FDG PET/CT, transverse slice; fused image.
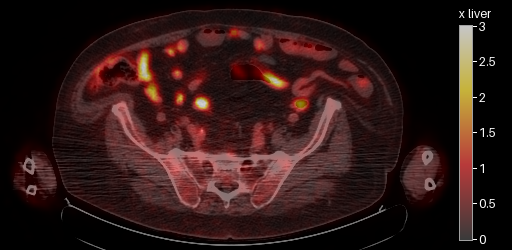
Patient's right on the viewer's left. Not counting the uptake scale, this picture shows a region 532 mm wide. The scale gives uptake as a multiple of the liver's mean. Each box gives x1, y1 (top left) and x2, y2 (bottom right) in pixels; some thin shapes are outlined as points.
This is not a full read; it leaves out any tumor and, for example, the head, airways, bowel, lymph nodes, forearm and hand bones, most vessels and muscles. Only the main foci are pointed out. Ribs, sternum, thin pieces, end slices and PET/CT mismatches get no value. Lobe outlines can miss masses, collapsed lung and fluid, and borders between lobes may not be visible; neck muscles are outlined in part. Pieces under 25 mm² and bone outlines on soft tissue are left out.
Pelvic level.
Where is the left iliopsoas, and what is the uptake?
Outline 320,107 323,113 319,126 304,148 288,153 273,144 272,133 280,127 286,129 290,139 304,134; mean uptake 0.3 times the liver's.
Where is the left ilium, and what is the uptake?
Outline 328,99 336,101 340,107 333,112 319,145 293,165 272,199 256,208 251,200 273,167 277,159 276,153 293,155 311,142 321,123; mean uptake 0.6 times the liver's.
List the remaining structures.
Sacrum: x1=177 y1=151 x2=276 y2=207; mean uptake 0.5 times the liver's
Right iliac artery: x1=161 y1=111 x2=165 y2=120
Right ilium: outline 121,102 125,103 136,136 147,147 164,155 171,150 178,150 176,156 199,198 196,206 191,207 180,201 163,165 124,132 112,111 113,106; mean uptake 0.7 times the liver's
Right gluteus maximus: x1=132 y1=179 x2=178 y2=209; mean uptake 0.3 times the liver's
Right deep back muscles: x1=200 y1=194 x2=221 y2=213; mean uptake 0.4 times the liver's
Left gluteus medius: outline 339,120 345,123 349,134 345,167 284,189 285,181 296,167 328,146; mean uptake 0.3 times the liver's
Right gluteus medius: outline 110,127 139,155 164,171 168,178 166,186 122,168 111,159 105,145 105,131; mean uptake 0.3 times the liver's
Left iliac vein: x1=253 y1=132 x2=264 y2=147
Left deep back muscles: x1=232 y1=197 x2=251 y2=214; mean uptake 0.3 times the liver's
Left gluteus maximus: x1=268 y1=180 x2=331 y2=213; mean uptake 0.3 times the liver's
Right iliopsoas: outline 134,118 150,141 155,143 162,140 175,127 180,131 179,142 164,152 152,149 136,134; mean uptake 0.5 times the liver's
Left iliac artery: x1=289 y1=113 x2=297 y2=121
Right iliac vein: x1=187 y1=125 x2=196 y2=136
There is increased uptake outside the named organs at x1=140 y1=55 x2=149 y2=79, x1=266 y1=75 x2=281 y2=85, x1=297 y1=102 x2=303 y2=106 and x1=149 y1=88 x2=153 y2=96 (brightest of these: peak above 3 times the liver's mean, the top of the scale). Uptake is also increased at x1=196 y1=98 x2=206 y2=107 (peak above 3 times the liver's mean, the top of the scale).